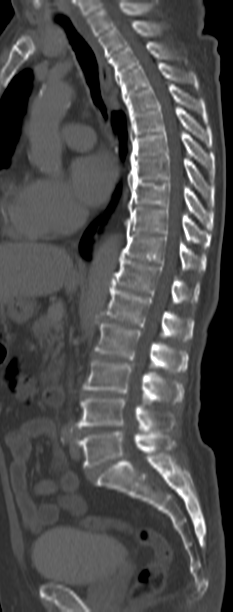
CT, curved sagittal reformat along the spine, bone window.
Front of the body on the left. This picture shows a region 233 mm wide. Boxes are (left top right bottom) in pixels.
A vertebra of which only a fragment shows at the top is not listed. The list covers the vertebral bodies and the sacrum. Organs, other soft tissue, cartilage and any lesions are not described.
C7: (80 0 99 12) (only partly shown). T1: (90 12 110 32). T2: (100 31 124 52). T3: (111 50 135 72). The T4 vertebra is at (118 70 146 92). T5: (125 90 157 113). The T6 vertebra is at (131 111 163 133). T7: (133 135 168 155). T8: (131 159 169 180). T9: (131 183 169 206). T10: (128 209 168 233). T11: (126 237 166 261). T12 at (116 261 160 292). L1 at (108 291 147 322). The L2 vertebra is at (97 324 138 356). L3 at (87 362 130 391). The L4 vertebra is at (83 399 124 425). L5: (83 432 121 464). Sacrum and coccyx at (97 456 208 599).